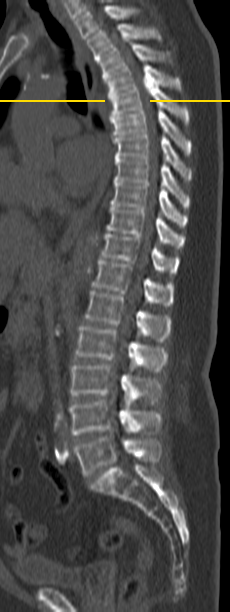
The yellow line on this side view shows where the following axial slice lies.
The line crosses the T5 vertebral body.
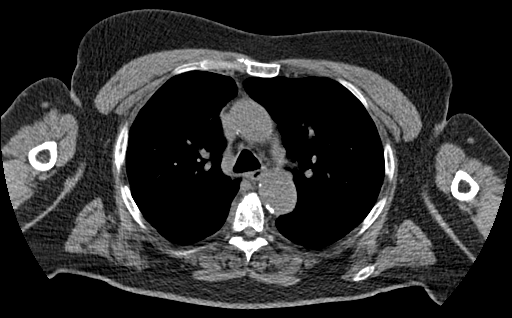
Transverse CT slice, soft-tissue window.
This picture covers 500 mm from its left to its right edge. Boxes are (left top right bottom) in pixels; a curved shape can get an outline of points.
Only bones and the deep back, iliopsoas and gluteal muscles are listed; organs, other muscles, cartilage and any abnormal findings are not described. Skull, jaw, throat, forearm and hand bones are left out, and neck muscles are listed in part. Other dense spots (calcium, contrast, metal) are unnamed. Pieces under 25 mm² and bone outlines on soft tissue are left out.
The T5 vertebra is at (234 194 263 230) and (229 238 266 257). Left rib 3 at (340 81 367 107). Left rib 4 at (385 145 393 178). Left rib 5: (358 201 384 233). Right rib 3: (174 64 199 73). The right rib 4 is at (115 127 126 170). Right rib 5 at (123 187 143 227). Sternum at (245 61 279 77). Left humerus: (451 170 477 199). The right humerus is at (29 141 57 169). Left scapula at (354 266 373 279). Left paraspinal muscles at (254 248 294 273). Right paraspinal muscles: (203 247 243 272).